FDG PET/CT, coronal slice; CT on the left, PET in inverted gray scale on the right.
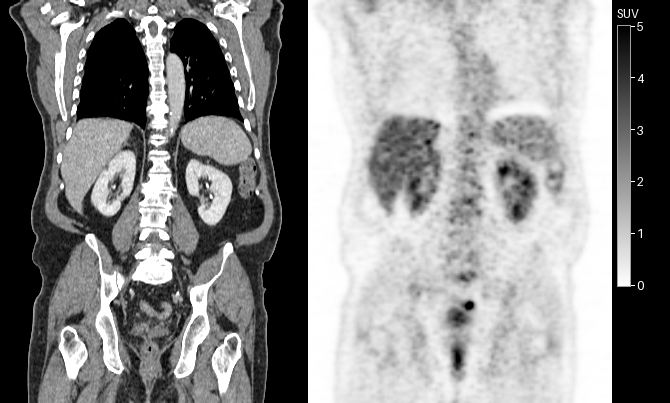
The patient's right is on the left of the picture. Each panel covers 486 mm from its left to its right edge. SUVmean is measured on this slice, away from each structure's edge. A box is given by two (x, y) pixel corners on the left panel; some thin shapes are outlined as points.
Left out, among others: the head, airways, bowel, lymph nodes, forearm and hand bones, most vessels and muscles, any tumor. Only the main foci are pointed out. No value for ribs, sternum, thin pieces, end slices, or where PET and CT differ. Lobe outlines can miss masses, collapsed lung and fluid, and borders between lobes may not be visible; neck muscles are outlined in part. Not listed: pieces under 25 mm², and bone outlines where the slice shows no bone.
The plane lies in the back part of the trunk.
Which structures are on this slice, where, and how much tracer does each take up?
| Structure | Location | Uptake |
|---|---|---|
| right adrenal gland | (123, 141)-(128, 145) | - |
| left kidney | (185, 159)-(231, 224) | SUVmean 3.0, similar to the liver |
| right kidney | (91, 150)-(135, 216) | SUVmean 2.6, similar to the liver |
| liver | (61, 118)-(131, 213) | SUVmean 3.0 |
| left lower lobe | (171, 39)-(242, 123) | SUVmean 0.6, well below the liver |
| right lower lobe | (77, 43)-(147, 126) | SUVmean 0.6, well below the liver |
| left upper lobe | (172, 19)-(224, 61) | SUVmean 0.5, well below the liver |
| right upper lobe | (81, 19)-(138, 89) | SUVmean 0.6, well below the liver |
| spleen | (181, 116)-(251, 164) | SUVmean 2.1, below the liver |
| aorta | (165, 52)-(184, 134) | SUVmean 1.7, below the liver |
| left deep back muscles | (157, 0)-(174, 16) | SUVmean 1.3 |
| right deep back muscles | (129, 0)-(147, 16) | SUVmean 1.8 |
| left gluteus medius | (214, 253)-(250, 329) | SUVmean 0.8 |
| right gluteus medius | (53, 242)-(95, 329) | SUVmean 0.8 |
| left gluteus minimus | (209, 302)-(219, 329) | - |
| right gluteus minimus | (73, 313)-(93, 325) and (95, 296)-(97, 303) | - |
| left psoas | (172, 197)-(195, 252) | SUVmean 0.8 |
| left iliacus | (194, 259)-(219, 282) | SUVmean 0.7 |
| right psoas | (114, 187)-(138, 250) | SUVmean 0.8 |
| right iliacus | (98, 242)-(114, 271) | - |
| left ilium, acetabulum and ischium | outline (227, 242) (231, 244) (232, 250) (222, 266) (221, 273) (215, 277) (205, 292) (207, 335) (196, 345) (191, 372) (176, 378) (173, 371) (180, 357) (184, 332) (194, 312) (194, 307) (190, 301) (190, 291) (197, 285) (202, 285) (208, 281) (219, 271) (223, 260) (223, 247) | SUVmean 1.4 |
| right hip bone | outline (86, 234) (93, 234) (94, 236) (105, 273) (111, 276) (114, 272) (117, 276) (116, 295) (109, 300) (108, 308) (116, 330) (116, 350) (122, 367) (118, 374) (110, 370) (104, 363) (103, 339) (96, 329) (96, 315) (100, 312) (101, 306) (100, 262) (98, 261) (98, 255) (85, 241) | SUVmean 1.4 |
| sacrum | (132, 262)-(171, 284) and (119, 274)-(123, 286) | SUVmean 2.0 |
| left clavicle | (212, 0)-(216, 1) | - |
| right clavicle | (63, 0)-(83, 5) | - |
| left femur | (212, 334)-(240, 393) | SUVmean 1.0 |
| right femur | (59, 326)-(86, 380) | SUVmean 1.0 |
| left humerus | (234, 0)-(250, 8) | - |
| right humerus | (41, 2)-(52, 16) | - |
| left scapula | outline (227, 0) (233, 0) (239, 6) (247, 9) (241, 15) (241, 40) (246, 52) (254, 90) (254, 102) (250, 110) (247, 108) (250, 81) (237, 30) (232, 21) (214, 14) (216, 2) (226, 2) | SUVmean 0.8 |
| right scapula | outline (62, 11) (66, 11) (67, 20) (70, 22) (78, 22) (82, 19) (80, 25) (66, 37) (64, 47) (62, 98) (64, 110) (66, 111) (65, 119) (60, 113) (55, 89) (55, 56) (61, 46) (60, 24) (52, 23) (52, 19) | SUVmean 0.8 |
| vertebrae (parts of 17 levels) | (148, 6)-(156, 12) and (129, 9)-(138, 18) and (168, 9)-(174, 16) and (141, 17)-(151, 23) and (153, 17)-(164, 23) and (141, 24)-(151, 38) and (155, 24)-(164, 38) and (147, 39)-(163, 53) and (147, 52)-(163, 66) and (149, 67)-(163, 80) and (150, 81)-(164, 95) and (150, 96)-(166, 110) and (151, 111)-(166, 123) and (152, 126)-(163, 128) and (152, 135)-(163, 138) and (151, 141)-(163, 145) and (149, 152)-(166, 155) and (150, 156)-(169, 170) and (145, 174)-(174, 190) and (139, 189)-(172, 207) and (139, 208)-(169, 226) and (139, 229)-(152, 239) and (157, 229)-(168, 239) and (135, 247)-(172, 263) | SUVmean 2.1 |
| right ribs | (106, 11)-(121, 18) and (136, 26)-(141, 31) and (86, 32)-(93, 42) and (142, 37)-(144, 44) and (79, 49)-(84, 59) and (77, 64)-(81, 72) and (74, 77)-(80, 85) and (73, 90)-(78, 100) and (71, 105)-(75, 115) and (67, 127)-(70, 140) and (57, 154)-(60, 162) | - |
| left ribs | (168, 22)-(174, 27) and (206, 22)-(216, 31) and (163, 36)-(165, 42) and (220, 39)-(225, 48) and (225, 52)-(230, 61) and (230, 67)-(236, 76) and (234, 81)-(240, 89) and (239, 97)-(242, 108) and (244, 120)-(249, 130) and (255, 150)-(258, 156) and (255, 189)-(257, 194) | - |
On PET there is increased uptake at (192, 167)-(199, 175), (206, 206)-(209, 215) and (214, 180)-(219, 185), in or next to the left kidney (brightest of these: peak above SUV 5, the top of the scale). Increased uptake in or close to the right kidney lies at (103, 182)-(105, 186); peak SUV 4.5 in this picture.
There is also increased uptake at (147, 351)-(152, 366) and (157, 302)-(164, 308) (brightest of these: peak above SUV 5, the top of the scale), outside the named organs. Uptake is also increased at (147, 317)-(149, 320) (peak SUV 4.5 in this picture).